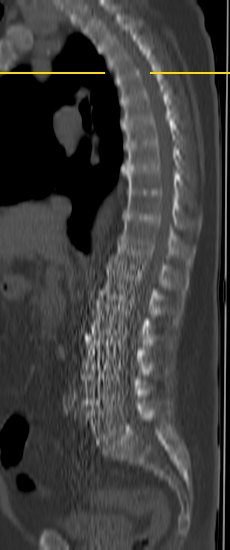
The yellow line on this side view shows where the following axial slice lies.
The slice is at T4.
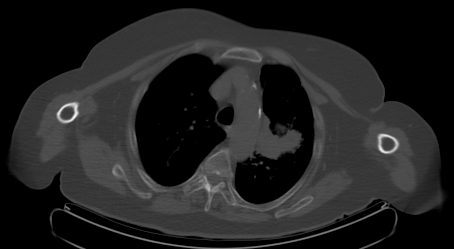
Axial CT, bone window.
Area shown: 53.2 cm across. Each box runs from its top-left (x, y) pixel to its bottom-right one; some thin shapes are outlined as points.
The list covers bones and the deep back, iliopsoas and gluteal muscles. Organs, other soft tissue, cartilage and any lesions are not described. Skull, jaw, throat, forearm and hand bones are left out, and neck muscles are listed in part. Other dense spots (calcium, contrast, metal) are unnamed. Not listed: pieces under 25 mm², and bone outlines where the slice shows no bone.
T4 vertebra at (204, 149) to (230, 175) and (204, 188) to (217, 210). Part of T5: (184, 175) to (210, 194) and (213, 182) to (232, 204). Left 4th rib: (313, 143) to (320, 158). The left 5th rib is at outline (231, 176) (230, 183) (239, 197) (253, 205) (265, 205) (284, 195) (296, 184) (300, 182) (301, 184) (278, 205) (267, 210) (257, 210) (237, 204) (228, 187). The right 4th rib is at (130, 129) to (136, 153). The right 5th rib is at (138, 170) to (167, 191) and (185, 168) to (201, 187). Sternum: (220, 47) to (261, 62). The left humerus is at (376, 133) to (398, 153). The right humerus is at (57, 101) to (79, 123). Left scapula: outline (308, 195) (312, 196) (312, 199) (305, 205) (276, 216) (275, 214) (277, 211) (290, 208). The right scapula is at outline (116, 162) (122, 166) (126, 176) (136, 188) (151, 194) (148, 197) (141, 196) (130, 187) (124, 178) (116, 176) (112, 171) (112, 167). The left deep back muscles are at (213, 195) to (230, 211). The right deep back muscles are at (183, 191) to (205, 206).